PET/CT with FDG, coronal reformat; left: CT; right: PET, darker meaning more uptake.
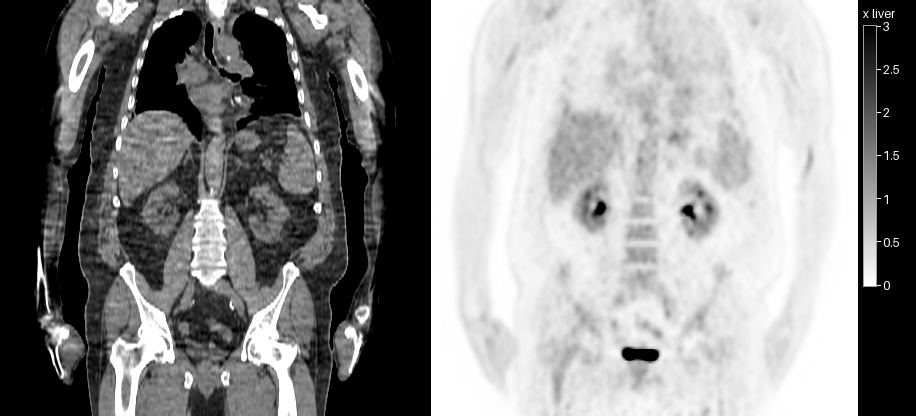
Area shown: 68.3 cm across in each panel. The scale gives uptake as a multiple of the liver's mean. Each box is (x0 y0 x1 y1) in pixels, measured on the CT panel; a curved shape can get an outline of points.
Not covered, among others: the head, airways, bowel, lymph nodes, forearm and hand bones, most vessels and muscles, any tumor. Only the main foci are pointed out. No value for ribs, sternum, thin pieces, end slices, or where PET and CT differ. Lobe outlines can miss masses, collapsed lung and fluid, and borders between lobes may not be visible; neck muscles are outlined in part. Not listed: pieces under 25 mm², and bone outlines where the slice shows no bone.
The plane lies in the middle of the trunk.
Left adrenal gland at (237 160 242 168). Right adrenal gland: (184 147 193 165). Urinary bladder, (188 350 225 359), peak above 3 times the liver's mean, the top of the scale. Left kidney (249 185 289 240): mean uptake 1.3 times the liver's. Right kidney, (143 185 178 234), mean uptake 1.4 times the liver's. Liver, (118 109 193 205), mean uptake on this slice 1.0 times the whole liver's mean. The left lower lobe is at (261 75 298 112), mean uptake 0.4 times the liver's. Right lower lobe, outline 180,91 183,91 189,105 197,109 201,122 200,137 197,140 192,130 192,122 187,121 183,115 173,112 172,108 141,108 139,102 144,97 155,97 156,94 179,94, mean uptake 0.4 times the liver's. Right middle lobe, (137 75 180 99), mean uptake 0.3 times the liver's. Left upper lobe (236 16 293 87): mean uptake 0.4 times the liver's. Right upper lobe (141 13 199 77): mean uptake 0.2 times the liver's. Pancreas at (263 160 271 168). The spleen is at (278 125 314 193), mean uptake 0.8 times the liver's. Stomach (235 131 259 149): mean uptake 1.0 times the liver's. Left atrium, (193 84 224 112), mean uptake 0.8 times the liver's. Aorta, (205 131 225 193) and (218 38 239 58), mean uptake 0.8 times the liver's. The left iliac vein is at outline 218,278 223,278 223,281 230,285 231,290 241,300 242,315 239,315 229,296 219,293 213,287, mean uptake 0.7 times the liver's. The right iliac vein is at (179 282 194 309), mean uptake 0.8 times the liver's. Portal and splenic vein at (261 153 265 155). Pulmonary artery (180 63 206 83) and (227 63 251 74): mean uptake 0.7 times the liver's. Left gluteus medius (291 278 312 337): mean uptake 0.3 times the liver's. Right gluteus medius, (104 278 127 343), mean uptake 0.4 times the liver's. The left gluteus minimus is at (278 297 292 340), mean uptake 0.3 times the liver's. Right gluteus minimus, (121 291 140 340), mean uptake 0.4 times the liver's. Left iliopsoas outline 227,206 236,216 238,224 242,228 242,234 246,238 250,255 252,256 253,277 257,290 260,291 266,285 271,285 277,275 282,275 283,278 281,290 277,296 260,312 250,312 248,303 243,299 242,294 238,293 231,281 226,252 228,241 226,237 227,219 225,210: mean uptake 0.3 times the liver's. Right iliopsoas outline 188,213 192,228 191,259 188,271 183,287 170,303 167,312 160,312 140,293 137,278 138,275 141,275 152,291 161,290 164,284 165,266 173,238: mean uptake 0.3 times the liver's. The left ilium and acetabulum are at outline 287,263 293,263 295,268 298,269 298,274 295,275 294,281 289,285 289,290 283,297 275,325 277,337 274,337 273,340 271,337 260,337 259,340 251,343 248,347 250,359 241,359 243,344 254,316 260,310 265,310 266,307 269,307 270,303 277,299 278,294 284,287 284,266, mean uptake 0.7 times the liver's. The left inferior pubic (ischiopubic) ramus is at (220 369 229 384). Right ilium and acetabulum, outline 126,263 130,263 133,266 136,287 139,293 142,294 143,299 163,313 171,338 172,362 168,362 166,359 167,350 160,340 155,340 154,337 141,337 138,334 142,324 140,310 131,288 120,274 120,269, mean uptake 0.7 times the liver's. The right inferior pubic (ischiopubic) ramus is at (184 372 192 387). The left femur is at (249 335 297 415), mean uptake 0.4 times the liver's. Right femur, (110 335 166 415), mean uptake 0.7 times the liver's. Left humerus, (348 59 367 99), mean uptake 0.3 times the liver's. The right humerus is at (69 41 93 90) and (97 0 112 18), mean uptake 0.5 times the liver's. The left scapula is at (299 3 326 30), mean uptake 0.4 times the liver's. Right scapula (109 0 136 24): mean uptake 0.7 times the liver's. Vertebrae (parts of six levels), (206 0 227 8) and (213 9 223 15) and (195 200 222 218) and (194 222 224 240) and (191 247 225 265) and (192 269 224 284), mean uptake 1.0 times the liver's. The right ribs are at (170 9 181 18) and (153 22 160 30) and (143 41 148 49) and (137 59 142 68) and (132 78 136 87) and (129 97 133 108) and (121 116 126 127) and (116 138 120 149) and (114 166 116 177) and (114 197 119 205). Left ribs: (256 6 266 15) and (276 19 283 24) and (287 34 292 43) and (292 53 296 62) and (294 69 299 80) and (299 91 303 102) and (305 113 309 124) and (314 141 318 152) and (318 172 320 180).
On PET there is increased uptake at (250 206 264 221), (268 191 270 193) and (276 206 279 212), in or next to the left kidney (highest among them: peak above 3 times the liver's mean, the top of the scale). Increased uptake in or close to the right kidney lies at (155 194 158 199) and (161 200 174 218); brightest of these: peak above 3 times the liver's mean, the top of the scale.